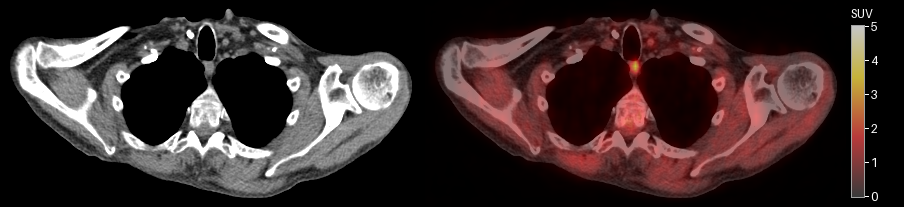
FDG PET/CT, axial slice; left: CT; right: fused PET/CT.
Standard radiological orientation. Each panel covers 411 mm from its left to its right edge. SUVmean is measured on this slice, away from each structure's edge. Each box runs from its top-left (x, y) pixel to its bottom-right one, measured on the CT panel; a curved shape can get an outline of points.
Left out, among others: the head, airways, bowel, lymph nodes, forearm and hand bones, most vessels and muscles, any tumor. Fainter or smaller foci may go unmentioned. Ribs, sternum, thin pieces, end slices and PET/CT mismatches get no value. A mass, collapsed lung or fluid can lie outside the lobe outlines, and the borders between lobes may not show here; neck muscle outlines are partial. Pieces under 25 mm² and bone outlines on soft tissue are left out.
Lower neck and top of the chest.
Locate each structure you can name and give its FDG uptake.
On this slice:
Left lower lobe: (239, 136) to (269, 146)
Left upper lobe: (215, 55) to (290, 137); SUVmean about 0.3
Right upper lobe: (122, 49) to (204, 143); SUVmean about 0.3
Left thyroid lobe: (214, 24) to (222, 36)
Left deep back muscles: (205, 150) to (230, 172); SUVmean about 0.7
Right deep back muscles: (171, 147) to (197, 171); SUVmean about 0.7
Left clavicle: (256, 23) to (287, 43); SUVmean about 0.6
Right clavicle: (37, 25) to (129, 66); SUVmean about 0.6
Left humerus: (351, 61) to (399, 110); SUVmean about 0.4
Left scapula: outline (335, 64) (340, 68) (338, 81) (349, 86) (361, 112) (347, 111) (341, 121) (305, 154) (281, 162) (268, 175) (277, 162) (308, 147) (322, 133) (326, 118) (320, 84) (328, 67); SUVmean about 0.8
Right scapula: outline (26, 45) (36, 49) (35, 75) (65, 104) (82, 106) (87, 88) (95, 91) (85, 116) (104, 143) (113, 148) (110, 154) (76, 121) (21, 86) (15, 63) (18, 52); SUVmean about 0.6
Vertebrae (parts of three levels): (195, 86) to (220, 105) and (190, 104) to (220, 126) and (171, 132) to (234, 157); SUVmean about 1.6
Right ribs: (142, 50) to (157, 63) and (118, 72) to (129, 82) and (113, 96) to (123, 111) and (122, 132) to (146, 149) and (155, 132) to (181, 149)
Left ribs: (265, 56) to (278, 65) and (287, 78) to (298, 91) and (222, 110) to (226, 117) and (287, 110) to (298, 125) and (228, 137) to (270, 158)
There is a focus of increased uptake in the lower neck or upper chest, near the midline, next to the right upper lobe (peak SUV 3.7 in this picture), at (207, 62) to (212, 70).